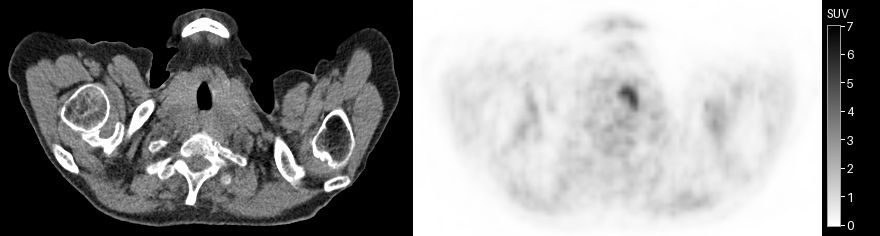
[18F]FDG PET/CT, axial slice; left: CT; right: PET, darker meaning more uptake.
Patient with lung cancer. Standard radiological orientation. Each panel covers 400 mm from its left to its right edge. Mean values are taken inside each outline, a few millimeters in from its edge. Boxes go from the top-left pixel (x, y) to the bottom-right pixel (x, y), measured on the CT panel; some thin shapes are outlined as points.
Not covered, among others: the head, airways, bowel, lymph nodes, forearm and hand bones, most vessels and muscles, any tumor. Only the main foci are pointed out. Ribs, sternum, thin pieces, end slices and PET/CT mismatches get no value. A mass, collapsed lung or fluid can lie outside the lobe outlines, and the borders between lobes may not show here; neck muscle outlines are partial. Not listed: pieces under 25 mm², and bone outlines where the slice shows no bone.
Lower neck and top of the chest.
Right thyroid lobe at (188, 96) to (195, 108). Left deep back muscles (201, 179) to (223, 200): SUVmean 1.2. Right deep back muscles (162, 174) to (186, 195): SUVmean 0.9. Left clavicle, (275, 137) to (305, 183), SUVmean 0.8. Right clavicle, (125, 100) to (154, 136), SUVmean 0.7. The left humerus is at (311, 108) to (354, 169), SUVmean 0.5. Right humerus, (61, 84) to (109, 133), SUVmean 0.5. Left scapula: (325, 174) to (348, 191). Right scapula, (79, 123) to (124, 154) and (53, 145) to (77, 172), SUVmean 0.8. Vertebrae (parts of three levels), (193, 133) to (212, 140) and outline (191, 138) (210, 142) (226, 166) (219, 167) (205, 178) (198, 187) (195, 201) (188, 204) (185, 201) (190, 194) (190, 185) (178, 167) (187, 167) (197, 173) (213, 164) (201, 153) (182, 155) (182, 145) and (159, 161) to (186, 178) and (222, 176) to (229, 183), SUVmean 1.6. Right ribs at (150, 141) to (166, 152) and (148, 155) to (174, 172). The left rib is at (220, 148) to (246, 164).
A focus of increased uptake lies at the level of the lower neck, left of the midline, at (204, 84) to (225, 111); peak SUV 5.4 in this picture.